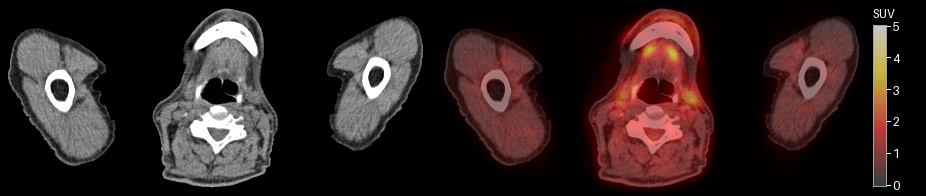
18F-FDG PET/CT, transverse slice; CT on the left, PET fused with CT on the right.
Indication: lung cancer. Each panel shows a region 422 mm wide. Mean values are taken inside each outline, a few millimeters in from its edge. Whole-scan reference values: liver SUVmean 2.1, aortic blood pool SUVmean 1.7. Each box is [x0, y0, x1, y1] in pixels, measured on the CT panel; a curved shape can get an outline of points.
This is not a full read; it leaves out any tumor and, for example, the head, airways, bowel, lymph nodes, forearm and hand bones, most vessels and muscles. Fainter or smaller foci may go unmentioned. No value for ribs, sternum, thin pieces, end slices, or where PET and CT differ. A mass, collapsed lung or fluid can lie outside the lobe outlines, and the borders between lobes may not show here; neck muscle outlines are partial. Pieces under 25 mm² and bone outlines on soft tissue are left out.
Level of the middle cervical spine.
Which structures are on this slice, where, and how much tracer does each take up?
The left humerus is at [363, 56, 389, 99], SUVmean about 0.5. Right humerus [46, 69, 74, 112]: SUVmean about 0.5. Cervical vertebrae (parts of two levels) [210, 106, 226, 113] and [190, 114, 245, 151]: SUVmean about 1.7.
A focus of increased uptake lies at the level of the middle of the neck, over 4 cm in front of the spine, at [232, 48, 240, 59]; peak SUV 3.7 in this picture.